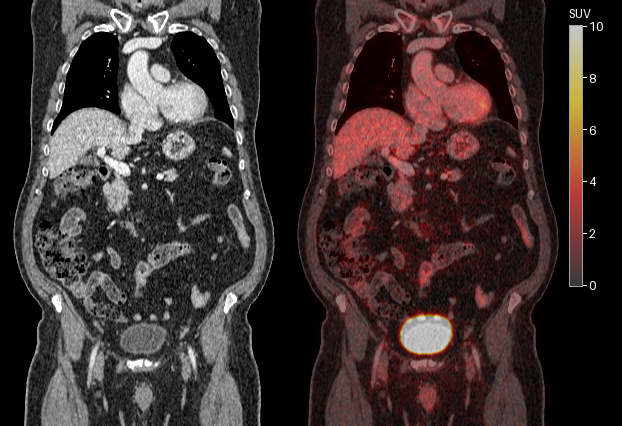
PET/CT with FDG, coronal slice; CT on the left, PET fused with CT on the right.
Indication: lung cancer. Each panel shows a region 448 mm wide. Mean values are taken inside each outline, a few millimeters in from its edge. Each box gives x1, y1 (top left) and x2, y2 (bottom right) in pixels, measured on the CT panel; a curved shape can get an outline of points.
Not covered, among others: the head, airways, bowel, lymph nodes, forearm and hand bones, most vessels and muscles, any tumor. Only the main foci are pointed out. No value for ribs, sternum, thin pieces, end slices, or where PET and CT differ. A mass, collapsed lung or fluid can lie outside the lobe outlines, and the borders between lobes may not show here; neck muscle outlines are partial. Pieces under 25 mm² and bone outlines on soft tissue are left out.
The plane lies in the middle of the trunk.
Anatomy and uptake:
Urinary bladder: x1=120 y1=323 x2=165 y2=352; peak above SUV 10, the top of the scale
Gallbladder: x1=80 y1=156 x2=95 y2=164
Liver: x1=48 y1=109 x2=137 y2=179; SUVmean 2.8
Left lower lobe: x1=229 y1=124 x2=231 y2=127
Right lower lobe: x1=52 y1=111 x2=72 y2=130
Right middle lobe: x1=61 y1=81 x2=119 y2=113; SUVmean 0.5
Left upper lobe: x1=171 y1=32 x2=231 y2=123; SUVmean 0.4
Right upper lobe: x1=66 y1=32 x2=116 y2=83; SUVmean 0.5
Pancreas: x1=105 y1=175 x2=126 y2=211 and x1=164 y1=169 x2=177 y2=181; SUVmean 1.8
Spleen: x1=222 y1=146 x2=231 y2=155
Stomach: x1=162 y1=131 x2=195 y2=160; SUVmean 2.1
Myocardium: outline 177,81 192,81 203,88 206,96 206,108 203,115 195,123 169,125 164,123 162,119 161,111 169,120 182,120 195,113 199,106 197,92 192,87 180,87 174,91 166,89 168,84 176,83; SUVmean 2.7
Right atrium: x1=120 y1=86 x2=156 y2=127; SUVmean 2.3
Left ventricle: x1=157 y1=88 x2=198 y2=119; SUVmean 2.5
Aorta: x1=127 y1=51 x2=162 y2=100; SUVmean 2.2
Left external iliac or femoral artery: x1=187 y1=345 x2=196 y2=371
Right external iliac or femoral artery: x1=89 y1=342 x2=98 y2=372
Left femoral vein: x1=182 y1=355 x2=189 y2=371
Right femoral vein: x1=94 y1=351 x2=104 y2=372
Inferior vena cava: x1=127 y1=122 x2=143 y2=140; SUVmean 1.6
Portal and splenic vein: outline 100,146 104,146 105,156 127,165 128,174 119,174 106,164 97,155 97,150 and x1=157 y1=173 x2=163 y2=179; SUVmean 1.8
Pulmonary artery: x1=150 y1=64 x2=168 y2=80; SUVmean 2.0
Left iliopsoas: x1=201 y1=298 x2=223 y2=361; SUVmean 0.9
Right iliopsoas: x1=63 y1=312 x2=83 y2=359; SUVmean 0.7
Left ilium: x1=224 y1=293 x2=236 y2=312; SUVmean 1.2
Left pubic bone near the pubic tubercle: x1=145 y1=360 x2=151 y2=365
Right ilium: x1=51 y1=295 x2=60 y2=311
Right pubic bone near the pubic tubercle: x1=127 y1=360 x2=141 y2=367
Left clavicle: x1=149 y1=11 x2=167 y2=31; SUVmean 1.7
Right clavicle: x1=111 y1=9 x2=130 y2=31; SUVmean 1.6
Right ribs: x1=94 y1=24 x2=107 y2=31 and x1=82 y1=32 x2=89 y2=38 and x1=70 y1=49 x2=76 y2=55 and x1=62 y1=64 x2=69 y2=72 and x1=58 y1=83 x2=64 y2=93 and x1=56 y1=99 x2=61 y2=112 and x1=47 y1=120 x2=52 y2=130 and x1=43 y1=145 x2=47 y2=153 and x1=42 y1=167 x2=47 y2=174
Left ribs: x1=169 y1=24 x2=186 y2=33 and x1=193 y1=28 x2=200 y2=35 and x1=207 y1=39 x2=215 y2=46 and x1=218 y1=53 x2=224 y2=61 and x1=221 y1=69 x2=227 y2=78 and x1=225 y1=84 x2=229 y2=95 and x1=230 y1=105 x2=236 y2=117 and x1=236 y1=131 x2=241 y2=142 and x1=240 y1=160 x2=243 y2=168 and x1=244 y1=190 x2=248 y2=198
Increased uptake in or close to the urinary bladder lies at x1=116 y1=313 x2=168 y2=354; peak above SUV 10, the top of the scale.